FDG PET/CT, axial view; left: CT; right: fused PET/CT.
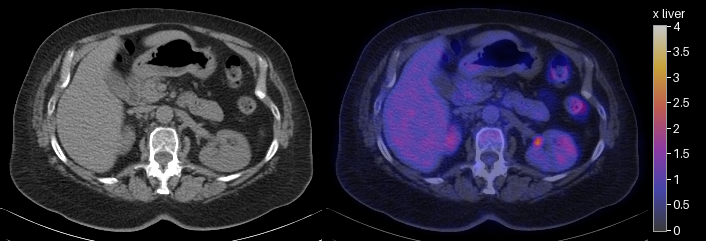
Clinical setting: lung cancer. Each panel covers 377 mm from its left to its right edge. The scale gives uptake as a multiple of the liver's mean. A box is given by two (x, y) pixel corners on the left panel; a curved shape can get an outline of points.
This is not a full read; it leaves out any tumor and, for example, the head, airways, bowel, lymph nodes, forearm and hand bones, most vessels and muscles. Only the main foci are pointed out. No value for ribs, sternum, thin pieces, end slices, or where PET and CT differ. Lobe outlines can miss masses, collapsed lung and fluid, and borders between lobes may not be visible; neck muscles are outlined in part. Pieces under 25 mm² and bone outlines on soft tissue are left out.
The slice passes through the abdomen.
Outlined structures:
- Gallbladder: (105, 70)-(124, 95); mean uptake 0.4 times the liver's
- Left kidney: (198, 129)-(250, 171); mean uptake 1.1 times the liver's
- Right kidney: (119, 129)-(135, 152)
- Liver: (56, 37)-(123, 171) and (145, 30)-(191, 46); here 1.1 times the whole liver's mean
- Pancreas: (138, 78)-(164, 102); mean uptake 0.8 times the liver's
- Stomach: (132, 38)-(215, 78); mean uptake 0.5 times the liver's
- Aorta: (156, 105)-(172, 123); mean uptake 0.8 times the liver's
- Inferior vena cava: (136, 106)-(151, 112)
- Left deep back muscles: (170, 172)-(215, 200); mean uptake 0.3 times the liver's
- Right deep back muscles: (112, 176)-(155, 200); mean uptake 0.3 times the liver's
- Left psoas: (183, 139)-(188, 155)
- Right psoas: (140, 141)-(145, 157)
- Vertebrae (parts of two levels): (136, 127)-(183, 175) and (152, 167)-(173, 193); mean uptake 0.9 times the liver's
- Right ribs: (48, 98)-(54, 112) and (51, 139)-(65, 161) and (98, 178)-(116, 183)
- Left ribs: (272, 105)-(279, 118) and (266, 140)-(277, 160) and (219, 173)-(239, 180)
On PET there is increased uptake at (209, 138)-(213, 144), in or next to the left kidney (peak uptake 2.9 times the liver's mean).